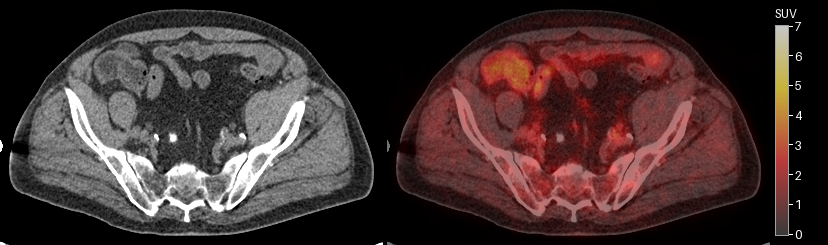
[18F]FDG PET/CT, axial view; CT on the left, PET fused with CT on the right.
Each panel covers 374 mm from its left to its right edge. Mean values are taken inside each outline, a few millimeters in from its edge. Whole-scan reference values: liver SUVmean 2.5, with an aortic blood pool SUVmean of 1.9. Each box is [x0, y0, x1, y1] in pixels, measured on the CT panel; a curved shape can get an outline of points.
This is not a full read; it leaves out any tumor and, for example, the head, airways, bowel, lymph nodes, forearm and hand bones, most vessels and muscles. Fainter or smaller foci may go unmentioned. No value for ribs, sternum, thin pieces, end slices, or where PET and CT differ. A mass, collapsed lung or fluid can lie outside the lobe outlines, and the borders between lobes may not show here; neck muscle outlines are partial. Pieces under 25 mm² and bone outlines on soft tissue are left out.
Pelvic level.
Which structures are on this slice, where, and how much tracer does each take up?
| Structure | Location | Uptake |
|---|---|---|
| left iliac artery | [238, 133, 245, 143] | - |
| right iliac artery | [130, 127, 138, 137] | - |
| left iliac vein | [224, 133, 238, 146] | - |
| right iliac vein | [139, 130, 149, 142] | - |
| left deep back muscles | [195, 209, 212, 220] | - |
| right deep back muscles | [159, 204, 181, 219] | SUVmean 0.9 |
| left gluteus maximus | outline 326,178 338,178 342,182 331,191 279,203 246,219 232,217 236,210 259,193 273,187 | SUVmean 0.7 |
| right gluteus maximus | outline 41,173 78,176 108,187 128,201 138,215 127,217 86,195 42,182 | SUVmean 0.8 |
| left gluteus medius | [258, 109, 348, 186] | SUVmean 1.1 |
| right gluteus medius | [32, 106, 115, 183] | SUVmean 1.1 |
| left gluteus minimus | outline 312,101 325,103 328,112 302,145 288,154 281,154 295,138 303,122 304,110 | SUVmean 0.9 |
| right gluteus minimus | outline 56,96 64,99 75,131 94,154 76,148 62,131 53,111 | SUVmean 1.1 |
| left iliopsoas | [244, 78, 306, 143] | SUVmean 1.1 |
| right iliopsoas | [75, 84, 135, 146] | SUVmean 0.9 |
| left ilium | outline 298,101 305,105 294,138 269,161 245,197 232,208 227,208 236,176 246,162 244,156 272,138 292,104 | SUVmean 1.5 |
| right ilium | outline 65,89 77,96 89,125 101,140 125,153 141,192 150,203 154,203 151,215 130,200 104,159 81,137 73,122 | SUVmean 1.4 |
| sacrum | [129, 155, 243, 220] | SUVmean 1.7 |